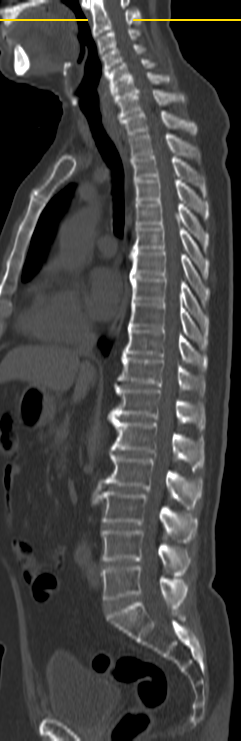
Sagittal CT along the spine; the yellow line, broken over the vertebra, marks the level of the next picture.
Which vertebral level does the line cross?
The slice is at C2.
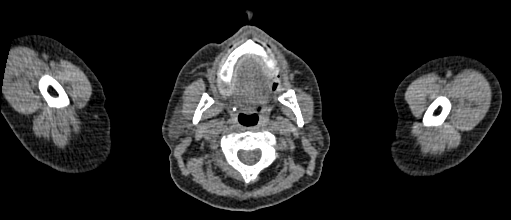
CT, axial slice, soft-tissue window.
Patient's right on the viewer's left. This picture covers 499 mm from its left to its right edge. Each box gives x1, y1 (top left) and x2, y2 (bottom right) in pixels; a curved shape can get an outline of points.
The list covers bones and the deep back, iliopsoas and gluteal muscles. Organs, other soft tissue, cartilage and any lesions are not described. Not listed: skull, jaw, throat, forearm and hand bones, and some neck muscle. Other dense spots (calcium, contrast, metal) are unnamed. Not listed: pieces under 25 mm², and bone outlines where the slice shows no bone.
C2 vertebra: x1=221 y1=131 x2=274 y2=181. The left humerus is at x1=423 y1=96 x2=450 y2=126. Right humerus at x1=38 y1=75 x2=68 y2=107.